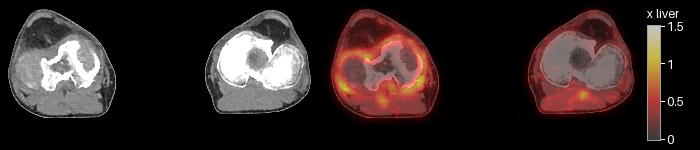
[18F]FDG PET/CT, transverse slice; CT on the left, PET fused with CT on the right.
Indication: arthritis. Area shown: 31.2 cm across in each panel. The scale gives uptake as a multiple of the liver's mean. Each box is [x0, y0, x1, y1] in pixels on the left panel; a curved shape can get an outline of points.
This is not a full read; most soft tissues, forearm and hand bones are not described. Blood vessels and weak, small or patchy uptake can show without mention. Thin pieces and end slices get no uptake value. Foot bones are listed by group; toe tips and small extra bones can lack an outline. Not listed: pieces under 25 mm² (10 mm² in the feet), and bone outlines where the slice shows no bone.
At or near the knees.
| Structure | Location | Uptake |
|---|---|---|
| left tibia | [217, 31, 302, 87] | mean uptake 0.1 times the liver's |
| right tibia | [18, 36, 100, 90] | mean uptake 0.2 times the liver's away from the focus |
A focus of increased uptake lies in the right knee region, next to the right tibia, at [81, 74, 100, 91]; peak uptake 1.1 times the liver's mean. There is a focus of increased uptake in the right knee region, next to the right tibia (peak uptake 1.1 times the liver's mean), at [16, 79, 26, 92]. Focal uptake in the right tibia, at [40, 54, 47, 60]: peak uptake 0.9 times the liver's mean. A blood vessel, other physiologic uptake, inflammation or a lesion can look like this.